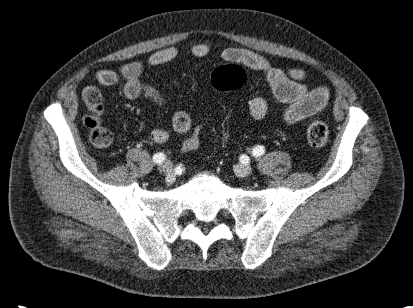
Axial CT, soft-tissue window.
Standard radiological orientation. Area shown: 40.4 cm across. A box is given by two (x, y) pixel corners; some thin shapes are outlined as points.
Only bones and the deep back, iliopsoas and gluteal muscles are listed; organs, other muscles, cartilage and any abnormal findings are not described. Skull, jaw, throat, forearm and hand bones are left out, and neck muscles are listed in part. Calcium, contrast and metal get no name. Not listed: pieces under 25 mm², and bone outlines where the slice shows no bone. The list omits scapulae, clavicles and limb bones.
The slice passes through the pelvis.
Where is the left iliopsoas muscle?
Outline (340, 132) (341, 147) (335, 164) (326, 176) (313, 184) (288, 187) (259, 168) (262, 155) (279, 151) (289, 157) (288, 175) (316, 171) (327, 161).
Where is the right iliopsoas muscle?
At (79, 148)-(150, 185).
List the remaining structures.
Right gluteus maximus: (46, 219)-(139, 273)
Right gluteus medius: outline (36, 155) (63, 179) (116, 212) (127, 229) (125, 235) (111, 235) (46, 205) (37, 193) (31, 174) (31, 160)
Right gluteus minimus: outline (45, 129) (55, 137) (59, 161) (81, 180) (82, 185) (65, 178) (54, 167) (49, 158)
Left gluteus medius: outline (367, 143) (375, 145) (379, 154) (378, 178) (367, 198) (353, 210) (323, 222) (298, 238) (283, 239) (280, 236) (283, 228) (303, 205) (335, 188) (356, 170) (363, 146)
Right pelvic bone: outline (56, 103) (61, 106) (62, 118) (88, 171) (108, 185) (120, 188) (135, 185) (133, 199) (161, 236) (162, 244) (169, 249) (170, 258) (164, 267) (150, 267) (140, 258) (136, 240) (120, 212) (101, 191) (63, 164) (59, 139) (43, 114) (48, 106)
Left pelvic bone: outline (351, 106) (361, 109) (367, 115) (367, 121) (353, 143) (349, 170) (300, 202) (276, 232) (270, 255) (256, 267) (245, 267) (242, 256) (248, 234) (273, 204) (277, 189) (298, 191) (309, 188) (333, 170) (339, 158) (343, 134) (350, 122)
Right paraspinal muscles: (173, 242)-(198, 270)
Left gluteus maximus: (273, 223)-(356, 271)
Left paraspinal muscles: (211, 243)-(239, 270)
Sacrum: (134, 172)-(275, 242) and outline (222, 223) (229, 228) (232, 236) (214, 239) (205, 249) (205, 258) (198, 242) (182, 238) (183, 229) (188, 225) (195, 226) (207, 236) (211, 229)